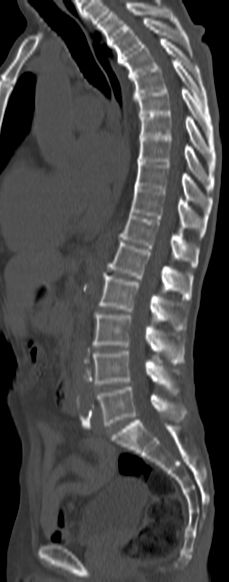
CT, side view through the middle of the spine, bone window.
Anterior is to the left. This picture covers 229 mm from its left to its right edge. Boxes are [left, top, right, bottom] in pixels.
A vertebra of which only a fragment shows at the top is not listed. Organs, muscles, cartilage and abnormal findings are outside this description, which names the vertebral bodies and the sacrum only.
Vertebral bodies, top to bottom:
- T2: [83, 0, 106, 19] (cut by the top edge)
- T3: [100, 15, 123, 39]
- T4: [113, 30, 138, 55]
- T5: [124, 49, 153, 73]
- T6: [134, 69, 163, 92]
- T7: [139, 92, 170, 113]
- T8: [141, 114, 171, 137]
- T9: [140, 138, 171, 161]
- T10: [137, 164, 168, 188]
- T11: [133, 191, 165, 215]
- T12: [124, 218, 157, 245]
- L1: [113, 246, 148, 275]
- L2: [101, 276, 136, 308]
- L3: [95, 315, 130, 344]
- L4: [95, 351, 129, 383]
- L5: [98, 388, 134, 422]
- Sacrum and coccyx: [111, 417, 209, 563]